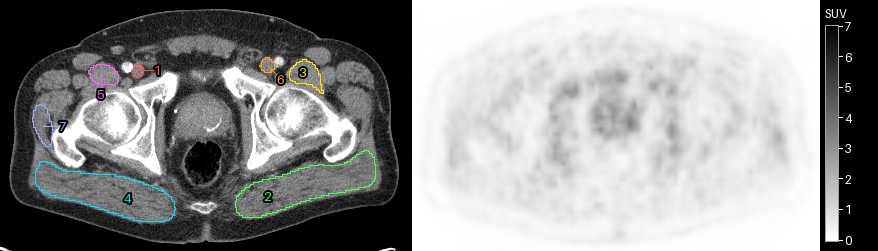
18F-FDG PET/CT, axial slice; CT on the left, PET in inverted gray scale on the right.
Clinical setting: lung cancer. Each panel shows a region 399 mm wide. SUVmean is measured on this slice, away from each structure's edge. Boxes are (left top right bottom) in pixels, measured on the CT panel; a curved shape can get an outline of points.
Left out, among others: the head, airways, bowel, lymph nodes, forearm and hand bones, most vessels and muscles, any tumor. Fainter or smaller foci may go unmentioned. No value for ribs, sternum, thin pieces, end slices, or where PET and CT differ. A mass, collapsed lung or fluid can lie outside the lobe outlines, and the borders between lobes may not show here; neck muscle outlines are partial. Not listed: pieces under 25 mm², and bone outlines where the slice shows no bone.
Pelvic level.
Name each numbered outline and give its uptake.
1: right femoral vein
2: left gluteus maximus, mean SUV 0.6
3: left iliopsoas muscle, mean SUV 0.8
4: right gluteus maximus, mean SUV 0.7
5: right iliopsoas muscle, mean SUV 0.8
6: left femoral vein
7: right gluteus medius, mean SUV 1.0
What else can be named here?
Bladder: (191 71 207 82)
Left femoral artery: (275 56 283 66)
Right femoral artery: (122 62 131 72)
Left pelvic bone around the acetabulum: outline 232,67 255,81 274,85 272,92 261,102 258,116 265,125 268,122 276,133 291,141 291,146 273,153 254,169 247,167 253,146 252,104 243,96 233,95 221,76 222,70; mean SUV 1.6
Right pelvic bone around the acetabulum: outline 169,71 178,74 177,90 168,101 161,101 154,108 154,150 160,167 160,172 156,173 140,161 112,151 136,131 138,133 147,121 144,107 133,98 130,88 151,84; mean SUV 1.7
Coccyx or lowest sacrum: (192 202 215 212)
Left femur: (265 86 355 161); mean SUV 0.7
Right femur: (53 91 141 166); mean SUV 0.6